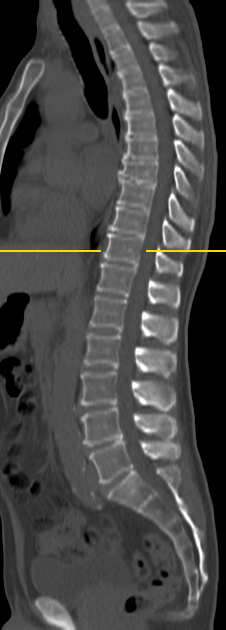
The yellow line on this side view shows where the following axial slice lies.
Level: T11.
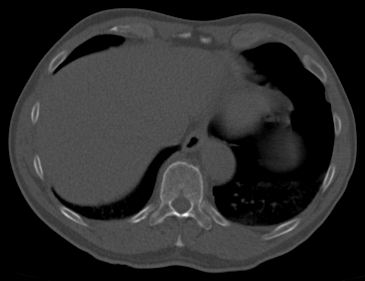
Axial CT, bone window.
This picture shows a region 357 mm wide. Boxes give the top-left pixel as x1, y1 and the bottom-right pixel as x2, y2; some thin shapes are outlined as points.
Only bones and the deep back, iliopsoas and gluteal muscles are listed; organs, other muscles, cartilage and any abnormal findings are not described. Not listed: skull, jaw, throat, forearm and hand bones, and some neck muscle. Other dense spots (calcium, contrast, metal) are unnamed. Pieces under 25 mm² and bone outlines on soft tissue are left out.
Part of T10 at x1=176 y1=239 x2=181 y2=246. T11 vertebra at x1=149 y1=160 x2=211 y2=229. Left 7th rib at x1=306 y1=61 x2=325 y2=81. Left 8th rib: x1=333 y1=113 x2=340 y2=133. Left 9th rib: x1=324 y1=163 x2=334 y2=189. The left 10th rib is at x1=264 y1=217 x2=300 y2=238. Left 11th rib: x1=203 y1=200 x2=229 y2=226. The right 7th rib is at x1=48 y1=51 x2=66 y2=70. Right 8th rib at x1=32 y1=102 x2=38 y2=121. Right 9th rib at x1=33 y1=154 x2=41 y2=178. Right 10th rib: x1=59 y1=205 x2=86 y2=226. Right 11th rib: x1=129 y1=201 x2=158 y2=223. Left deep back muscles: x1=185 y1=224 x2=254 y2=255. Right deep back muscles: x1=105 y1=222 x2=175 y2=249.